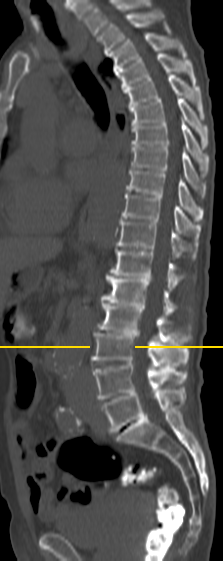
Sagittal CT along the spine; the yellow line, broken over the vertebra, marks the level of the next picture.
The line runs through the body of L3.
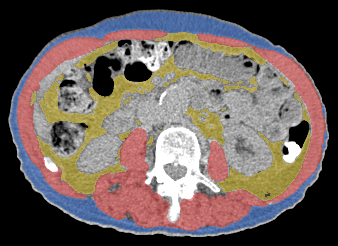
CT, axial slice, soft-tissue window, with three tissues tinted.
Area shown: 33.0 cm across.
Tissue areas on this L3 slice:
Yellow: visceral fat, 84 cm²
Red: skeletal muscle, 130 cm²
Blue: subcutaneous fat, 66 cm²